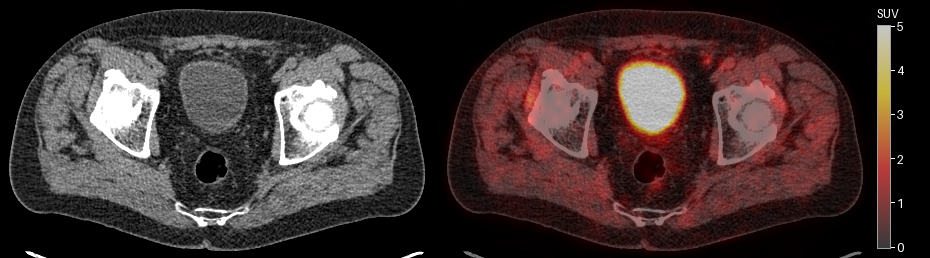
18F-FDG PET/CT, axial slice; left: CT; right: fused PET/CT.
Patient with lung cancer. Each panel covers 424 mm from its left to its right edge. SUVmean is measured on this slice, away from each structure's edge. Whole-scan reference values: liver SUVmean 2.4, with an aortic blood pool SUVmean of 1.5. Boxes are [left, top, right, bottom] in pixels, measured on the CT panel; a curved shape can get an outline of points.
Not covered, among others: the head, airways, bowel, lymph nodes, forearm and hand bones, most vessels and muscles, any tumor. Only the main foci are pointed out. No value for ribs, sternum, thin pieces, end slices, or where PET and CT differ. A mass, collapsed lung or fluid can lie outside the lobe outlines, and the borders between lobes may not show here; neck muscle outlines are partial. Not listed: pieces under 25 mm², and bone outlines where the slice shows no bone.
The slice passes through the pelvis.
Urinary bladder, [179, 61, 247, 131], peak above SUV 5, the top of the scale. Left external iliac or femoral artery: [284, 56, 297, 67]. The right external iliac or femoral artery is at [144, 53, 156, 63]. Left external iliac or femoral vein at [272, 68, 285, 81]. Right external iliac or femoral vein: [152, 62, 165, 76]. Left gluteus maximus, [249, 159, 389, 223], SUVmean 0.7. Right gluteus maximus, [43, 151, 177, 223], SUVmean 0.7. Left gluteus medius [346, 96, 394, 163]: SUVmean 1.0. Right gluteus medius [38, 79, 79, 150]: SUVmean 0.8. Left gluteus minimus, outline 355,85 362,85 368,91 368,107 348,143 337,150 335,144 354,109 352,90, SUVmean 0.7. The right gluteus minimus is at outline 80,71 86,73 83,107 109,143 90,138 73,113 70,91, SUVmean 0.9. Left iliopsoas [284, 51, 349, 83]: SUVmean 0.9. Right iliopsoas [98, 45, 152, 84]: SUVmean 1.0. Left ilium and acetabulum [275, 80, 337, 164]: SUVmean 0.5. Right ilium and acetabulum [92, 70, 159, 156]: SUVmean 0.5. Sacrum outline 177,202 189,213 197,208 232,211 246,207 248,210 229,216 222,224 207,220 201,226 192,216 177,210: SUVmean 0.5. Left femur, [306, 102, 337, 130], SUVmean 0.6.